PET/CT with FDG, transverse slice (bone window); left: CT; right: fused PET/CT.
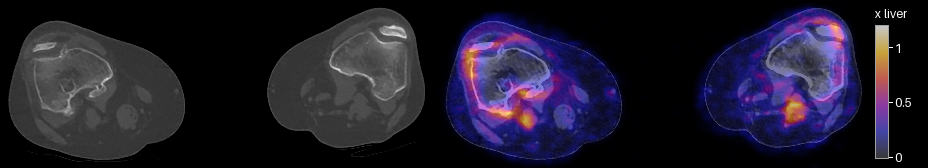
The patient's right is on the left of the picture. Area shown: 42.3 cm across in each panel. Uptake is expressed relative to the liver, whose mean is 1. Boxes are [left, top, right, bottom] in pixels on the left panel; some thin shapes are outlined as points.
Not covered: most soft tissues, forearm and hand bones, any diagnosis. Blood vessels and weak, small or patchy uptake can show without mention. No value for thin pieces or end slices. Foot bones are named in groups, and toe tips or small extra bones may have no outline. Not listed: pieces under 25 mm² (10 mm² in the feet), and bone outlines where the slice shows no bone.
Knee region.
Left femur, [329, 30, 407, 99], mean uptake 0.1 times the liver's. Right femur, [33, 44, 112, 116], mean uptake 0.2 times the liver's away from the focus. Left patella, [379, 21, 408, 40], mean uptake 0.4 times the liver's. Right patella at [28, 37, 56, 52].
Focal uptake at the edge of the right femur, at [60, 112, 76, 116]: peak uptake 0.9 times the liver's mean. A blood vessel, other physiologic uptake, inflammation or a lesion can look like this.